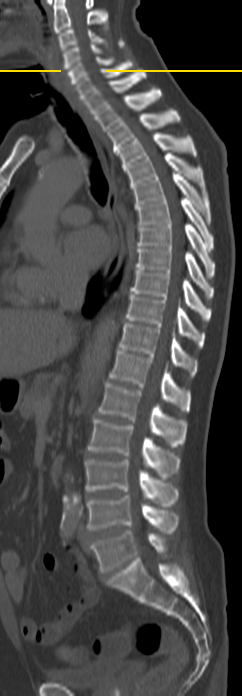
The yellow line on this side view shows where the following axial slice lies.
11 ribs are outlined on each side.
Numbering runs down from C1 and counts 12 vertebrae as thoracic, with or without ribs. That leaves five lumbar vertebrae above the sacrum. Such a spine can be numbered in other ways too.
Level: C5.
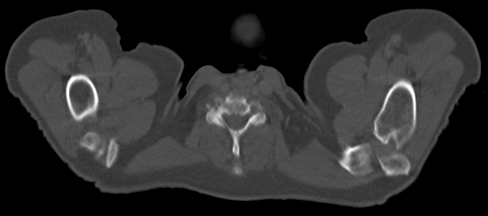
CT, axial slice, bone window.
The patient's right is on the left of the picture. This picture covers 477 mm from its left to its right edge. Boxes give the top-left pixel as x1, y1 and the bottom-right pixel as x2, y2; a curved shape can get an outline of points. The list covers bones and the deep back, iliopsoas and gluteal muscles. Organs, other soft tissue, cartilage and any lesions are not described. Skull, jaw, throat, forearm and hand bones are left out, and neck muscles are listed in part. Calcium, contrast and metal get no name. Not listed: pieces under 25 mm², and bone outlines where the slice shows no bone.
| Structure | Location |
|---|---|
| C5 vertebra | x1=206 y1=97 x2=261 y2=126 |
| part of C6 | outline 258,112 264,113 264,122 260,125 247,126 238,136 238,155 235,157 232,151 233,138 229,129 243,129 247,121 |
| left clavicle | x1=338 y1=143 x2=371 y2=174 |
| right clavicle | x1=106 y1=138 x2=118 y2=166 |
| left humerus | x1=373 y1=78 x2=416 y2=151 |
| right humerus | x1=66 y1=73 x2=98 y2=123 |
| left scapula | x1=373 y1=145 x2=409 y2=176 |
| right scapula | x1=79 y1=132 x2=107 y2=156 |
| left deep back muscles (part) | x1=244 y1=134 x2=270 y2=166 |
| right deep back muscles (part) | x1=201 y1=134 x2=227 y2=161 |